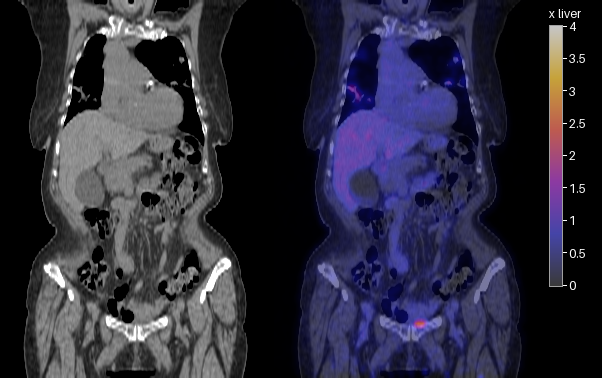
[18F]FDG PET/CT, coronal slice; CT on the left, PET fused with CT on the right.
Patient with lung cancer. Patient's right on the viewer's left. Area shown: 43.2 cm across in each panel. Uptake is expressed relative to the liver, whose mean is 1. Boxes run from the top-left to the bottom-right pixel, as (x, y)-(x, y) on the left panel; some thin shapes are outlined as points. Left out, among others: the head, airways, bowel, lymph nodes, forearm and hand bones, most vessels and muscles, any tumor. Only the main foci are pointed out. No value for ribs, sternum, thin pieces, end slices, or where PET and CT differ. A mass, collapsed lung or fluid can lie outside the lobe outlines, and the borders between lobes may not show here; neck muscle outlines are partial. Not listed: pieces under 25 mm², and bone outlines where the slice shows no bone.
The plane lies in the front part of the trunk.
[{"structure": "urinary bladder", "location": "(136, 316)-(153, 324)", "uptake": "peak uptake 2.5 times the liver's mean"}, {"structure": "gallbladder", "location": "(75, 169)-(103, 205)", "uptake": "mean uptake 0.3 times the liver's"}, {"structure": "liver", "location": "(59, 109)-(154, 211)", "uptake": "here 1.0 times the whole liver's mean"}, {"structure": "left lower lobe", "location": "(182, 128)-(203, 143)"}, {"structure": "left upper lobe", "location": "(135, 37)-(182, 83) and (175, 87)-(200, 127) and (180, 66)-(188, 80)", "uptake": "mean uptake 0.2 times the liver's"}, {"structure": "pancreas", "location": "(106, 156)-(146, 190)", "uptake": "mean uptake 0.6 times the liver's"}, {"structure": "stomach", "location": "(149, 134)-(174, 152) and (140, 153)-(151, 161)", "uptake": "mean uptake 0.7 times the liver's"}, {"structure": "right thyroid lobe", "location": "(126, 3)-(130, 8)"}, {"structure": "myocardium", "location": "outline (153, 87) (170, 87) (171, 91) (176, 91) (179, 94) (182, 100) (183, 115) (176, 127) (151, 127) (138, 115) (136, 109) (144, 105) (143, 94) (146, 91) (152, 91)", "uptake": "mean uptake 0.7 times the liver's"}, {"structure": "right atrium", "location": "(101, 87)-(125, 121)", "uptake": "mean uptake 0.7 times the liver's"}, {"structure": "left ventricle", "location": "(148, 94)-(179, 124) and (137, 97)-(143, 108)", "uptake": "mean uptake 0.7 times the liver's"}, {"structure": "right ventricle", "location": "(123, 109)-(150, 127)", "uptake": "mean uptake 0.7 times the liver's"}, {"structure": "aorta", "location": "(104, 44)-(134, 102)", "uptake": "mean uptake 0.8 times the liver's"}, {"structure": "left external iliac or femoral artery", "location": "(178, 300)-(184, 311)"}, {"structure": "right external iliac or femoral artery", "location": "(87, 303)-(93, 311)"}, {"structure": "left external iliac or femoral vein", "location": "(172, 306)-(180, 330)"}, {"structure": "right external iliac or femoral vein", "location": "(92, 306)-(98, 321)"}, {"structure": "portal and splenic vein", "location": "(103, 147)-(109, 152)"}, {"structure": "pulmonary artery", "location": "(127, 62)-(149, 86)", "uptake": "mean uptake 0.7 times the liver's"}, {"structure": "left gluteus medius", "location": "(219, 278)-(231, 308)"}, {"structure": "left gluteus minimus", "location": "(211, 278)-(224, 311)", "uptake": "mean uptake 0.3 times the liver's"}, {"structure": "right gluteus minimus", "location": "(51, 281)-(54, 286)"}, {"structure": "left iliopsoas", "location": "(188, 275)-(209, 333)", "uptake": "mean uptake 0.3 times the liver's"}, {"structure": "right iliopsoas", "location": "(65, 284)-(82, 330)", "uptake": "mean uptake 0.4 times the liver's"}, {"structure": "left ilium", "location": "outline (220, 259) (229, 259) (228, 268) (225, 268) (215, 278) (211, 290) (205, 291) (204, 299) (200, 302) (201, 294) (206, 290) (212, 272)", "uptake": "mean uptake 0.4 times the liver's"}, {"structure": "left pubic bone", "location": "(137, 316)-(167, 340)", "uptake": "mean uptake 0.7 times the liver's"}, {"structure": "right pubic bone", "location": "(106, 316)-(135, 340)", "uptake": "mean uptake 0.5 times the liver's"}, {"structure": "right ilium", "location": "(44, 262)-(64, 286) and (68, 291)-(72, 299)", "uptake": "mean uptake 0.5 times the liver's"}, {"structure": "left clavicle", "location": "(146, 22)-(152, 30)"}, {"structure": "right clavicle", "location": "(109, 19)-(121, 33)", "uptake": "mean uptake 0.6 times the liver's"}, {"structure": "sternum", "location": "(123, 25)-(151, 36)"}, {"structure": "right ribs", "location": "(84, 41)-(87, 46) and (76, 53)-(80, 61) and (70, 69)-(73, 77) and (68, 84)-(71, 93) and (67, 100)-(69, 105) and (61, 116)-(65, 124) and (56, 141)-(58, 155)"}, {"structure": "left ribs", "location": "(180, 41)-(183, 46) and (188, 62)-(190, 68) and (191, 78)-(193, 86) and (195, 97)-(198, 102) and (197, 106)-(201, 115) and (202, 122)-(206, 133) and (203, 162)-(206, 174)"}]